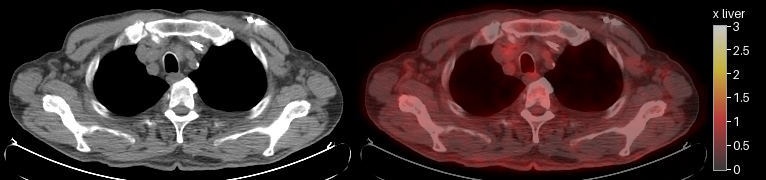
PET/CT with FDG, transverse slice; left: CT; right: fused PET/CT.
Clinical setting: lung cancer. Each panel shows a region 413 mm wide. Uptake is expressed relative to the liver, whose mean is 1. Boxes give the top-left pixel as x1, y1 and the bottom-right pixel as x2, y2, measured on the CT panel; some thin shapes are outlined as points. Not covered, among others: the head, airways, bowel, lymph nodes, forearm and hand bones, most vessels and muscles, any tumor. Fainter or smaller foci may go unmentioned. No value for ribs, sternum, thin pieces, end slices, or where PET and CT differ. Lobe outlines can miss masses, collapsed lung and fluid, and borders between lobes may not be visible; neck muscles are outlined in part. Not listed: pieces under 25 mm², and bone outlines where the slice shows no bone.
Thoracic level.
Outlined structures:
- Left upper lobe: x1=189 y1=41 x2=266 y2=112; mean uptake 0.2 times the liver's
- Right upper lobe: x1=94 y1=45 x2=167 y2=115; mean uptake 0.2 times the liver's
- Left thyroid lobe: x1=171 y1=46 x2=183 y2=59
- Left deep back muscles: x1=185 y1=122 x2=208 y2=145; mean uptake 0.4 times the liver's
- Right deep back muscles: x1=148 y1=120 x2=174 y2=144; mean uptake 0.5 times the liver's
- Right clavicle: x1=151 y1=34 x2=160 y2=42
- Left scapula: outline 296,100 308,103 309,110 295,120 278,140 273,149 273,157 265,157 264,142 256,134 246,133 231,138 235,134 268,125 286,105; mean uptake 0.5 times the liver's
- Right scapula: outline 46,95 61,97 82,123 105,126 124,132 128,137 125,139 110,131 97,131 89,139 86,157 80,157 75,137 56,115 44,109 42,104; mean uptake 0.6 times the liver's
- Sternum: x1=148 y1=19 x2=203 y2=38
- Vertebra: x1=169 y1=82 x2=193 y2=108 and outline 168,110 179,117 191,112 197,114 195,118 184,125 180,134 180,142 177,140 175,125 165,115; mean uptake 0.8 times the liver's
- Right ribs: x1=115 y1=25 x2=139 y2=48 and x1=86 y1=61 x2=97 y2=85 and x1=94 y1=102 x2=108 y2=116
- Left ribs: x1=252 y1=44 x2=267 y2=70 and x1=250 y1=98 x2=268 y2=118